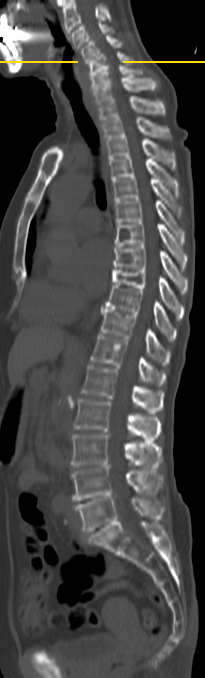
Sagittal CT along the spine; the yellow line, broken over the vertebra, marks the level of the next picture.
The line runs through the body of C5.
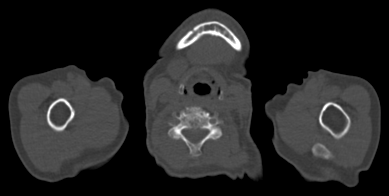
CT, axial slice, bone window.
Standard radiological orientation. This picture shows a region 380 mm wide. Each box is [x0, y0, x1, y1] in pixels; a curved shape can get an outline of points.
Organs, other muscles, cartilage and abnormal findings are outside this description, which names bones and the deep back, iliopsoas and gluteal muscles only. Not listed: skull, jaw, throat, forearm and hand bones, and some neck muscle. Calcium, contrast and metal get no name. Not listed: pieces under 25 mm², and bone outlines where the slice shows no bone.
| Structure | Location |
|---|---|
| part of C4 | [187, 107, 200, 110] |
| C5 vertebra | [168, 110, 221, 156] |
| left humerus | [319, 101, 350, 139] |
| right humerus | [46, 98, 74, 132] |
| left scapula | [313, 144, 333, 159] |
| left deep back muscles (part) | [204, 142, 220, 158] |
| right deep back muscles (part) | [175, 148, 180, 155] |